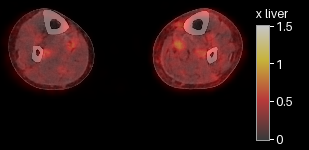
FDG PET/CT, transverse slice; PET fused with CT.
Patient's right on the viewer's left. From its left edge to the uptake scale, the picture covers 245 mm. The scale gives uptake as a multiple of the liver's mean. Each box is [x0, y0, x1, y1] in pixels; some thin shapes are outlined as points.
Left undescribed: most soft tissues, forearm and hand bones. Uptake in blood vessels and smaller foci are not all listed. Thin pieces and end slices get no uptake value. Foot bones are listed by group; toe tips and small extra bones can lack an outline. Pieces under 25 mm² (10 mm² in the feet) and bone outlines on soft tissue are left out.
The slice passes through the lower legs.
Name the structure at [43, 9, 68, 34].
Right tibia, mean uptake 0.1 times the liver's.
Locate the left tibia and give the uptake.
At [184, 11, 209, 34]; mean uptake 0.2 times the liver's.
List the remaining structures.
Left fibula: [207, 46, 217, 62]
Right fibula: [32, 46, 43, 62]